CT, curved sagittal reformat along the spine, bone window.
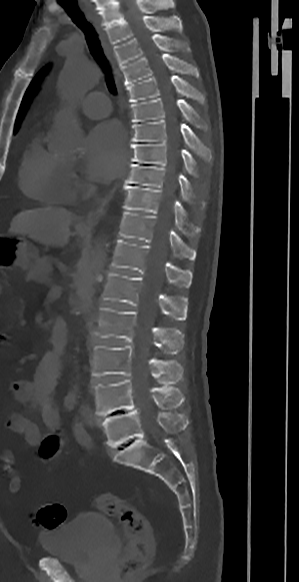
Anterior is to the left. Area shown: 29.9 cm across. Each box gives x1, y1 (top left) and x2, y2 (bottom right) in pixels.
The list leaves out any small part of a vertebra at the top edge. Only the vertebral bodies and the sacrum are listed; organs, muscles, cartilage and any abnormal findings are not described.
T1: x1=103 y1=4 x2=122 y2=21. T2 at x1=107 y1=22 x2=131 y2=39. T3: x1=115 y1=39 x2=141 y2=61. T4 at x1=123 y1=58 x2=150 y2=81. T5: x1=130 y1=77 x2=156 y2=99. The T6 vertebra is at x1=134 y1=98 x2=164 y2=119. The T7 vertebra is at x1=135 y1=120 x2=166 y2=140. The T8 vertebra is at x1=134 y1=142 x2=166 y2=162. T9: x1=130 y1=164 x2=164 y2=184. T10: x1=126 y1=184 x2=160 y2=209. T11: x1=120 y1=212 x2=155 y2=238. T12: x1=112 y1=240 x2=148 y2=269. L1: x1=104 y1=272 x2=142 y2=302. The L2 vertebra is at x1=99 y1=307 x2=136 y2=337. L3 at x1=92 y1=346 x2=131 y2=375. L4 at x1=96 y1=380 x2=133 y2=413. L5 at x1=105 y1=411 x2=142 y2=445. The sacrum and coccyx are at x1=114 y1=436 x2=195 y2=559.